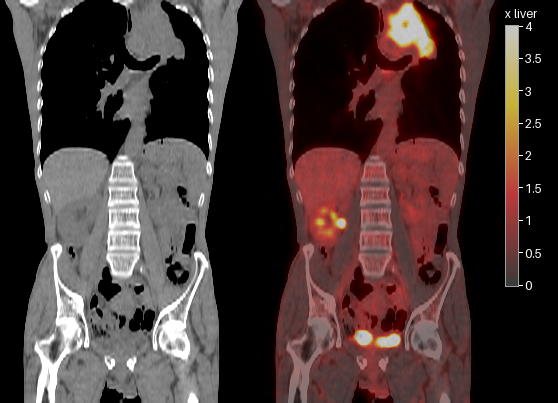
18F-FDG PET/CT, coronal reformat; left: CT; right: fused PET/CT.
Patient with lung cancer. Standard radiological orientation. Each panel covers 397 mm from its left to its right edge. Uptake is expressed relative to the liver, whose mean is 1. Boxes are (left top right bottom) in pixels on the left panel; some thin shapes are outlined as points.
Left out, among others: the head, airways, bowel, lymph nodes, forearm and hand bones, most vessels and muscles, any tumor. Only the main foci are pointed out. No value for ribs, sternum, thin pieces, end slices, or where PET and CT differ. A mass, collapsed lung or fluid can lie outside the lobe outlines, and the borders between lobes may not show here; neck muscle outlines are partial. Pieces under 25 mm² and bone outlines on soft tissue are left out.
The plane lies in the middle of the trunk.
Structures:
Urinary bladder: (103 337 143 349); peak above 4 times the liver's mean, the top of the scale
Left kidney: (159 184 178 221) and (142 166 155 180); mean uptake 1.1 times the liver's
Right kidney: (59 200 85 246); mean uptake 1.9 times the liver's
Liver: (43 147 108 211); mean uptake on this slice 1.0 times the whole liver's mean
Left lower lobe: (147 56 207 155); mean uptake 0.2 times the liver's
Right lower lobe: (40 94 129 161); mean uptake 0.2 times the liver's
Right middle lobe: (70 94 99 105)
Left upper lobe: outline 164,3 168,3 173,9 178,9 179,12 183,12 183,15 188,16 193,24 196,25 202,34 206,58 203,55 196,55 195,58 187,55 185,37 181,33 183,22 179,18 175,18 and (150 62 170 83); mean uptake 0.2 times the liver's
Right upper lobe: (42 0 126 105); mean uptake 0.1 times the liver's
Spleen: (181 144 204 202); mean uptake 0.8 times the liver's
Stomach: (147 141 182 165); mean uptake 1.0 times the liver's
Left atrium: (120 87 146 115); mean uptake 0.8 times the liver's
Aorta: (125 122 142 155) and (129 37 144 49); mean uptake 0.8 times the liver's
Left iliac artery: (140 269 147 277)
Left iliac vein: (135 262 144 271)
Left external iliac vein: (150 297 155 305)
Right iliac vein: outline 102,256 102,258 105,259 105,265 102,266 100,274 96,278 89,296 92,275 95,271 97,262 102,258
Pulmonary artery: (105 78 127 96) and (143 53 147 58)
Left gluteus medius: (200 272 215 336); mean uptake 0.3 times the liver's
Right gluteus medius: (26 256 51 340); mean uptake 0.4 times the liver's
Left gluteus minimus: (190 291 202 336); mean uptake 0.3 times the liver's
Right gluteus minimus: (39 284 56 333); mean uptake 0.3 times the liver's
Left iliopsoas: outline 139,191 141,191 147,215 155,234 155,240 159,247 166,283 181,287 188,280 190,272 193,272 193,277 187,290 178,299 169,302 168,305 164,305 163,308 158,305 156,297 153,296 150,278 145,265 and (175 366 184 374); mean uptake 0.3 times the liver's
Right iliopsoas: outline 104,191 105,240 89,278 89,290 85,296 80,296 75,290 70,290 70,287 66,286 61,280 59,259 63,253 67,253 72,268 76,272 80,271 82,247 95,224 and (59 366 63 374); mean uptake 0.3 times the liver's
Left ilium and acetabulum: outline 194,253 202,253 207,262 207,268 204,269 196,290 191,297 185,319 185,327 168,327 161,336 156,337 157,346 156,349 153,349 153,331 160,312 166,309 167,306 171,306 179,297 182,297 192,283 196,271; mean uptake 0.5 times the liver's
Left pubic bone: (126 356 135 371)
Right ilium and acetabulum: outline 54,244 59,244 61,247 57,266 59,280 67,287 68,291 78,294 82,300 83,318 86,322 89,341 88,346 84,346 84,337 77,330 73,330 72,327 59,327 56,324 58,306 54,280 54,259 51,252 51,247; mean uptake 0.6 times the liver's
Right pubic bone: (105 356 113 368)
Left femur: (159 328 191 365) and (187 391 197 402); mean uptake 0.2 times the liver's
Right femur: (35 325 81 402); mean uptake 0.3 times the liver's
Right humerus: (20 0 38 5)
Vertebrae (parts of 7 levels): (114 0 131 2) and (118 156 125 158) and (109 162 135 180) and (108 187 137 205) and (109 209 138 227) and (108 231 139 249) and (107 253 138 274); mean uptake 0.7 times the liver's
Right ribs: (62 9 71 18) and (49 28 54 36) and (43 47 44 52) and (38 62 42 68) and (37 81 41 90) and (37 100 42 108) and (38 116 42 130) and (37 141 40 155) and (38 166 41 177) and (45 191 49 202)
Left ribs: (176 6 186 11) and (193 19 200 27) and (203 37 209 46) and (207 53 211 58) and (208 69 213 80) and (207 91 212 102) and (208 109 212 121) and (208 134 211 149) and (207 162 210 174)
On PET there is increased uptake at (102 331 120 346) and (123 334 148 346), in or next to the urinary bladder (highest among them: peak above 4 times the liver's mean, the top of the scale). On PET there is increased uptake at (64 219 72 224), (73 231 80 233) and (78 212 94 227), in or next to the right kidney (brightest of these: peak above 4 times the liver's mean, the top of the scale).
Increased uptake in the chest, left of the midline, next to the left upper lobe covers (133 3 182 58) (peak above 4 times the liver's mean, the top of the scale).